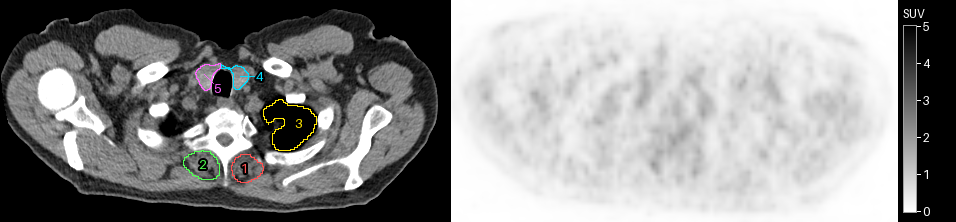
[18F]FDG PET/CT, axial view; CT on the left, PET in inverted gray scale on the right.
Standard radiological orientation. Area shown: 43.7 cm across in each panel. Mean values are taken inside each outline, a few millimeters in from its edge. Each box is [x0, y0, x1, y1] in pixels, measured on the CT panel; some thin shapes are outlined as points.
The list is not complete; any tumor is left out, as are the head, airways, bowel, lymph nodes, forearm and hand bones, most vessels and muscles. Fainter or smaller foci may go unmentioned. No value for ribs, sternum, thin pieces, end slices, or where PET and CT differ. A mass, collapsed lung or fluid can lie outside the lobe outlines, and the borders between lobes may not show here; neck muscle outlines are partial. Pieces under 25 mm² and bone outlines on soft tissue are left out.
Lower neck and top of the chest.
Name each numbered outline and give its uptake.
1: left deep back muscles, SUVmean 1.1
2: right deep back muscles, SUVmean 1.1
3: left upper lobe, SUVmean 0.6
4: left thyroid lobe, SUVmean 1.2
5: right thyroid lobe, SUVmean 1.0
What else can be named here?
Right upper lobe: [164, 122, 173, 132]
Left clavicle: [262, 58, 292, 76]; SUVmean 0.5
Right clavicle: [137, 62, 167, 85]; SUVmean 0.5
Right humerus: [37, 67, 78, 112]; SUVmean 0.5
Left scapula: outline 376,105 391,117 371,138 369,150 359,164 359,185 345,188 347,169 317,170 289,181 306,168 324,163 333,154 337,158 351,152 358,143 365,115; SUVmean 0.9
Right scapula: outline 79,94 85,106 100,118 104,128 99,135 88,129 77,135 82,164 82,168 77,169 69,163 63,146 63,139 72,126 57,118 55,113 71,105; SUVmean 0.8
Vertebrae (parts of two levels): [206, 108, 242, 127] and outline 237,125 251,145 227,160 225,172 223,162 214,150 205,147 192,150 189,147 189,142 207,136 211,128 230,129; SUVmean 1.2
Right ribs: [151, 104, 168, 116] and [184, 124, 205, 137] and [139, 129, 162, 145]
Left ribs: [287, 95, 302, 103] and [317, 108, 331, 129] and [244, 118, 255, 135] and outline 322,142 314,154 301,161 288,164 271,162 266,158 268,153 295,154